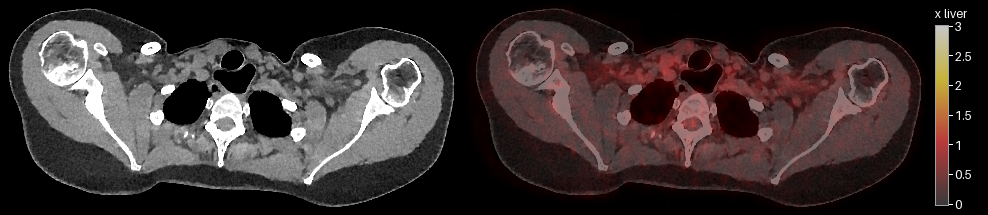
FDG PET/CT, axial slice; left: CT; right: fused PET/CT.
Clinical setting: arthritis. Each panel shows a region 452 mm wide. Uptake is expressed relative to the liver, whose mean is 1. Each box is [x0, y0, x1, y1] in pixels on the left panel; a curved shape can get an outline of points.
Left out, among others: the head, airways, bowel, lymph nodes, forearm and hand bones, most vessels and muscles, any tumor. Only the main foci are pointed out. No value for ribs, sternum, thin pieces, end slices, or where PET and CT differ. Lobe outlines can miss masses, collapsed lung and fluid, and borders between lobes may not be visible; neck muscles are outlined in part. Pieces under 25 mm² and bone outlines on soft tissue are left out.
The slice passes through the thoracic inlet.
[{"structure": "left upper lobe", "location": "[249, 91, 294, 136]", "uptake": "mean uptake 0.2 times the liver's"}, {"structure": "right upper lobe", "location": "[161, 79, 208, 124]", "uptake": "mean uptake 0.2 times the liver's"}, {"structure": "left deep back muscles", "location": "[228, 138, 257, 165]", "uptake": "mean uptake 0.3 times the liver's"}, {"structure": "right deep back muscles", "location": "[188, 132, 216, 159]", "uptake": "mean uptake 0.3 times the liver's"}, {"structure": "left clavicle", "location": "[299, 53, 320, 65]"}, {"structure": "right clavicle", "location": "[143, 40, 162, 53]"}, {"structure": "left humerus", "location": "[381, 57, 421, 105]", "uptake": "mean uptake 0.2 times the liver's"}, {"structure": "right humerus", "location": "[40, 31, 88, 85]", "uptake": "mean uptake 0.2 times the liver's"}, {"structure": "left scapula", "location": "outline 373,88 377,88 393,106 392,112 376,116 354,144 325,162 309,184 305,182 324,160 341,151 358,135", "uptake": "mean uptake 0.3 times the liver's"}, {"structure": "right scapula", "location": "outline 86,70 91,70 102,85 103,116 109,128 131,152 137,170 132,170 126,152 87,110 84,91 70,88 and [95, 43, 103, 52]", "uptake": "mean uptake 0.3 times the liver's"}, {"structure": "vertebrae (parts of two levels)", "location": "[212, 99, 241, 122] and outline 206,125 214,125 215,131 219,134 228,134 236,128 243,129 243,133 233,138 224,148 221,165 218,165 218,145 206,130 and [190, 132, 197, 141]", "uptake": "mean uptake 0.5 times the liver's"}, {"structure": "right ribs", "location": "[161, 84, 174, 93] and [207, 101, 212, 107] and [148, 111, 163, 123] and [180, 130, 188, 137]"}, {"structure": "left ribs", "location": "[281, 99, 296, 110] and [244, 106, 248, 113] and [290, 127, 305, 140]"}]